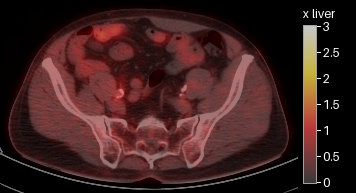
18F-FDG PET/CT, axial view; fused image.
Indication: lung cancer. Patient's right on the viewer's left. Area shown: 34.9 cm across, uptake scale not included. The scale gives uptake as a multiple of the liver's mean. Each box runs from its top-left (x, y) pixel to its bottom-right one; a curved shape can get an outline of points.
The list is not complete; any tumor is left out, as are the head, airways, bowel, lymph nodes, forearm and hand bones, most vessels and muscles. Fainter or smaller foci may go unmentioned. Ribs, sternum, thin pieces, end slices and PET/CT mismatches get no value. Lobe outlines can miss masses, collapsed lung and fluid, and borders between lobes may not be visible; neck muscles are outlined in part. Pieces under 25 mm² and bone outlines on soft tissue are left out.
The slice passes through the pelvis.
| Structure | Location | Uptake |
|---|---|---|
| left iliac artery | (181, 84) to (186, 91) | - |
| right iliac artery | (114, 89) to (123, 97) | - |
| left iliac vein | (172, 99) to (191, 112) | - |
| right iliac vein | (108, 100) to (121, 110) | - |
| left deep back muscles | (157, 158) to (181, 170) | - |
| right deep back muscles | (121, 156) to (145, 169) | mean uptake 0.4 times the liver's |
| left gluteus maximus | (205, 145) to (242, 163) | - |
| right gluteus maximus | (78, 152) to (98, 164) | - |
| left gluteus medius | (207, 75) to (268, 149) | mean uptake 0.4 times the liver's |
| right gluteus medius | (29, 82) to (97, 150) | mean uptake 0.4 times the liver's |
| left gluteus minimus | outline (250, 65) (256, 72) (252, 90) (245, 103) (236, 112) (225, 117) (240, 97) (245, 73) | - |
| right gluteus minimus | outline (42, 73) (47, 76) (62, 106) (72, 116) (59, 111) (49, 99) (41, 82) | - |
| left iliopsoas | (186, 58) to (240, 111) | mean uptake 0.4 times the liver's |
| right iliopsoas | (62, 73) to (115, 114) | mean uptake 0.5 times the liver's |
| left ilium | outline (244, 55) (249, 55) (252, 59) (245, 70) (240, 95) (231, 109) (211, 128) (203, 145) (201, 159) (189, 167) (182, 148) (195, 135) (199, 117) (218, 109) (227, 100) | mean uptake 0.5 times the liver's |
| right ilium | outline (47, 58) (60, 76) (69, 99) (89, 115) (105, 117) (105, 132) (120, 148) (115, 167) (112, 168) (102, 161) (100, 145) (91, 127) (61, 103) (51, 78) (42, 65) | mean uptake 0.5 times the liver's |
| sacrum | (106, 117) to (197, 167) | mean uptake 0.5 times the liver's |